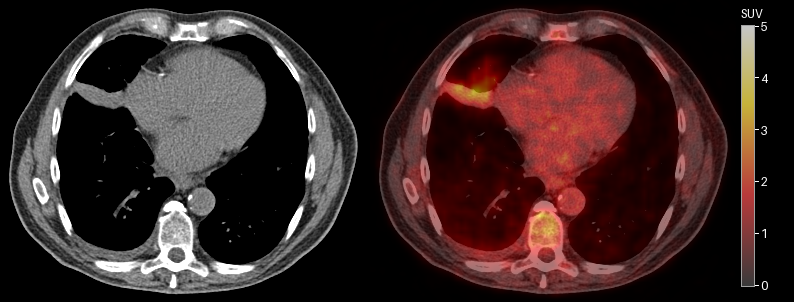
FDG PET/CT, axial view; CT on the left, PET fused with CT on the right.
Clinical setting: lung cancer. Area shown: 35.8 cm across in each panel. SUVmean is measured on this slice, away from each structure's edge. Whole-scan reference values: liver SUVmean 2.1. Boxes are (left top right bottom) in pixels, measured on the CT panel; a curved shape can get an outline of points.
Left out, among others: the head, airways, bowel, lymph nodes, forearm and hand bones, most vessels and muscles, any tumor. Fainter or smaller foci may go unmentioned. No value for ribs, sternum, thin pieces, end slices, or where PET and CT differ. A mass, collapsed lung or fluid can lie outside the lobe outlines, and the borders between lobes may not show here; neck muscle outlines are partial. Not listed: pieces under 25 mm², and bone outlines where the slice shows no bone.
The slice passes through the chest.
Left lower lobe (199 135 307 264): SUVmean 0.5, well below the liver. The right lower lobe is at (57 97 173 250), SUVmean 0.6, well below the liver. Right middle lobe (77 35 164 91): SUVmean 0.7, well below the liver. The left upper lobe is at outline 239,35 251,35 264,41 288,69 301,92 307,117 307,136 283,134 246,147 265,120 269,92 266,81 247,53 219,44 225,38, SUVmean 0.3, well below the liver. Myocardium outline 243,69 264,80 268,92 267,110 258,130 241,148 225,151 223,146 238,137 254,116 259,102 255,86 248,80 239,80 207,104 191,107 191,103 215,81: SUVmean 1.1, below the liver. The left atrium is at (157 121 221 170), SUVmean 1.6, below the liver. The right atrium is at (126 71 181 133), SUVmean 1.5, below the liver. The left ventricle is at (189 81 258 147), SUVmean 1.5, below the liver. Right ventricle, (163 48 244 105), SUVmean 1.5, below the liver. The aorta is at (188 188 214 216), SUVmean 1.7, below the liver. The left deep back muscles are at (179 272 224 288), SUVmean 0.8. The right deep back muscles are at (129 269 168 285), SUVmean 0.8. Right scapula: (33 178 47 203). Sternum at (170 24 200 40). Vertebrae (parts of two levels) (141 202 208 276) and (170 276 174 287): SUVmean 2.3. Right ribs at (65 49 90 87) and (52 109 59 134) and (51 158 59 184) and (58 206 71 234) and (97 262 139 270). The left ribs are at (276 48 299 80) and (308 111 315 133) and (305 155 313 180) and (285 208 301 241) and (214 263 251 273).
There is a focus of increased uptake in the chest, right of the midline, next to the right middle lobe (peak SUV 3.5 in this picture), at (98 87 116 97). Focal uptake in the chest, right of the midline, next to the right middle lobe, at (86 86 91 90): peak SUV 3.0 in this picture.